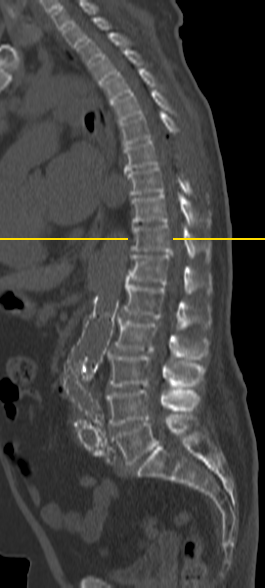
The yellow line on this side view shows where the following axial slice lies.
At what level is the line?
The line runs through the body of T11.
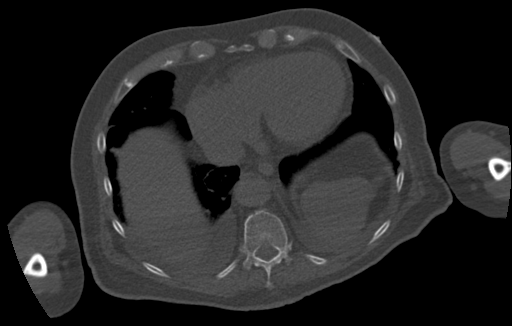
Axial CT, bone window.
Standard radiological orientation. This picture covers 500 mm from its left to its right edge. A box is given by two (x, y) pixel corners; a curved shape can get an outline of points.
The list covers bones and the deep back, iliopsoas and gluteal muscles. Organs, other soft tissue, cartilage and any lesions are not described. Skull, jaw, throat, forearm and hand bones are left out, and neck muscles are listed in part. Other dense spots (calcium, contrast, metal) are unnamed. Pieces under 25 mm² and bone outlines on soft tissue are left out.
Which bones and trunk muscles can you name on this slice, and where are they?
The T11 vertebra is at (243, 211)-(290, 287). Left 6th rib: (337, 42)-(359, 61). The left 7th rib is at (383, 85)-(394, 102). The left 8th rib is at (394, 131)-(400, 148). The left 9th rib is at (397, 171)-(404, 190). Left 10th rib at (371, 220)-(390, 242). Left 11th rib: (305, 254)-(327, 264). The right 6th rib is at (115, 78)-(136, 101). Right 7th rib: (97, 131)-(105, 151). The right 8th rib is at (104, 177)-(111, 194). Right 9th rib: (112, 219)-(123, 236). Right 10th rib at (143, 262)-(166, 276). The right 11th rib is at (217, 259)-(238, 278). Sternum at (243, 45)-(250, 50) and (229, 46)-(235, 51). Left humerus at (487, 155)-(510, 181). Right humerus: (24, 251)-(47, 278). The left deep back muscles are at (274, 259)-(320, 285). The right deep back muscles are at (214, 269)-(263, 291).